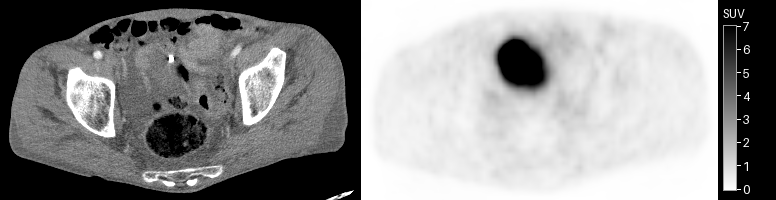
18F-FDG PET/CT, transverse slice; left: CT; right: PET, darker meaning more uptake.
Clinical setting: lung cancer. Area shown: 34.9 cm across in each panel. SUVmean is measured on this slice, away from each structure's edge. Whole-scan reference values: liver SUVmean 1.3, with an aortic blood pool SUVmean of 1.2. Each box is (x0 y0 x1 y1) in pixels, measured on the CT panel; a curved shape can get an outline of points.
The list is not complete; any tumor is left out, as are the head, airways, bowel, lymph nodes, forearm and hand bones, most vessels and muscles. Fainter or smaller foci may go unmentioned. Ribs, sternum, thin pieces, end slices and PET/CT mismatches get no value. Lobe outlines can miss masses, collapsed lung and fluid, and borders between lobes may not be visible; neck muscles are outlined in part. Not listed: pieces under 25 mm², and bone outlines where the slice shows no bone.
Pelvic level.
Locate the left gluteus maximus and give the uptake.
Outline 320,115 324,124 321,134 312,144 297,147 247,171 231,171 229,165 240,156 252,152 277,133; SUVmean 0.6.
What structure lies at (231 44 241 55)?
Left external iliac artery.
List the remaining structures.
Left iliopsoas: (237 27 293 66); SUVmean 0.6
Left external iliac vein: (225 55 233 66)
Left ilium: (239 47 285 124); SUVmean 0.8
Left gluteus medius: (271 44 336 129); SUVmean 0.5
Right external iliac artery: (94 50 101 58)
Right external iliac vein: (105 53 116 64)
Right gluteus minimus: outline 42,73 50,78 51,86 78,121 78,127 60,120 40,101 39,79; SUVmean 0.4
Left gluteus minimus: outline 297,47 307,50 307,78 284,109 271,117 274,105 290,80 291,62; SUVmean 0.5
Right gluteus maximus: outline 19,133 40,141 84,142 103,155 135,168 139,178 129,181 97,174 79,164 37,154 20,143; SUVmean 0.5
Sacrum: (143 165 221 186); SUVmean 0.5
Right ilium and acetabulum: (66 68 115 137); SUVmean 0.5
Right gluteus medius: (12 78 61 140); SUVmean 0.4
Right iliopsoas: (49 47 108 77); SUVmean 0.7
There is increased uptake at (134 38 187 90) (peak above SUV 7, the top of the scale).